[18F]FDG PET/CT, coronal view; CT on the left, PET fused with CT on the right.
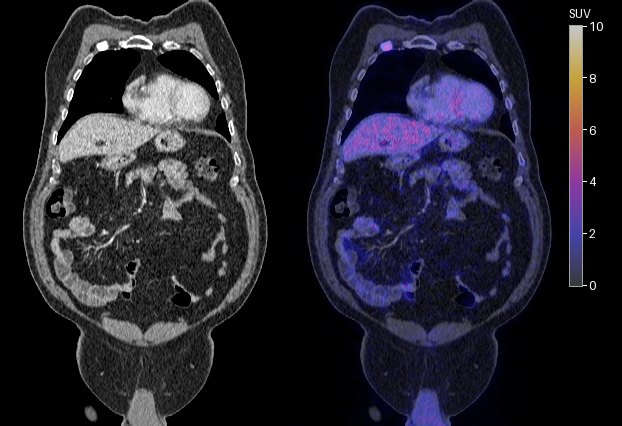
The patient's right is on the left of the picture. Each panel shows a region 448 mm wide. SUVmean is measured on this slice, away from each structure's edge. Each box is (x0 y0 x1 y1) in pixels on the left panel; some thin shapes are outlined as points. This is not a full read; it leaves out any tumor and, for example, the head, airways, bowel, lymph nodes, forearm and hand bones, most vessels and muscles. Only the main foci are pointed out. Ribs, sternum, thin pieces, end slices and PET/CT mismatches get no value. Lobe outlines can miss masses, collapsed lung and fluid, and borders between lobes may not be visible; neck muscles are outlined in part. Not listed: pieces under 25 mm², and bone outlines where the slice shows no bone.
The plane lies in the front part of the trunk.
On this slice:
- Liver: (58 114 160 160); SUVmean 2.8
- Right middle lobe: (57 83 123 140); SUVmean 0.4
- Left upper lobe: outline 173,51 192,54 200,62 200,65 207,71 214,83 217,98 213,97 200,83 178,74 160,63 159,56 and (216 113 229 140); SUVmean 0.3
- Right upper lobe: (77 49 138 83); SUVmean 0.4
- Stomach: (154 131 184 151) and (101 152 135 170); SUVmean 1.8
- Myocardium: (169 83 210 123); SUVmean 2.5
- Right atrium: (120 84 140 115); SUVmean 1.6
- Left ventricle: (179 88 204 115); SUVmean 2.2
- Right ventricle: (138 73 182 125); SUVmean 2.0
- Sternum: (123 36 151 50)
- Right ribs: (97 41 107 50) and (84 54 91 63) and (73 69 80 80) and (67 88 72 100) and (61 109 67 119) and (53 131 56 142) and (52 160 58 170)
- Left ribs: (166 41 179 48) and (190 49 200 57) and (206 64 212 74) and (216 81 219 91) and (221 98 227 108) and (229 120 233 134) and (234 152 239 164) and (234 176 237 181)